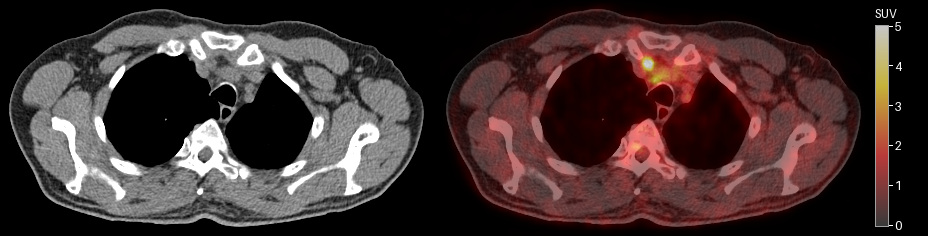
PET/CT with FDG, axial slice; CT on the left, PET fused with CT on the right.
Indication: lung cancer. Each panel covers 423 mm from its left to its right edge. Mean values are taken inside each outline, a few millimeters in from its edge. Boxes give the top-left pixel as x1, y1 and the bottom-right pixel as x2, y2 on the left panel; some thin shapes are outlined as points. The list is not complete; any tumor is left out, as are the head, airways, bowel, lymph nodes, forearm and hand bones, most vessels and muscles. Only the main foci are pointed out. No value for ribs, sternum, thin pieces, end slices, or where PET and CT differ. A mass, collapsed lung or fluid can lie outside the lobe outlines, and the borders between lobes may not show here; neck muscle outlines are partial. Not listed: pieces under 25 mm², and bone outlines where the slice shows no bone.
Thoracic level.
| Structure | Location | Uptake |
|---|---|---|
| upper lobe of the left lung | x1=226 y1=75 x2=312 y2=168 | mean SUV 0.4 |
| upper lobe of the right lung | x1=105 y1=55 x2=218 y2=165 | mean SUV 0.4 |
| left paraspinal muscles | x1=206 y1=170 x2=241 y2=194 | mean SUV 0.8 |
| right paraspinal muscles | x1=163 y1=170 x2=196 y2=198 | mean SUV 0.8 |
| left clavicle | x1=238 y1=44 x2=264 y2=64 | mean SUV 1.4 |
| right clavicle | x1=189 y1=39 x2=205 y2=58 | - |
| left scapula | outline 365,123 377,129 378,137 360,150 359,164 353,176 360,187 358,191 345,194 346,173 336,167 317,172 292,193 289,191 289,187 302,177 336,164 346,153 356,130 | mean SUV 0.9 |
| right scapula | outline 54,117 73,125 76,153 85,164 92,164 125,190 121,199 116,199 110,183 92,174 85,176 78,192 68,189 67,184 75,177 76,170 67,137 52,126 | mean SUV 1.0 |
| sternum | x1=199 y1=31 x2=244 y2=49 | - |
| vertebrae (parts of two levels) | x1=192 y1=120 x2=225 y2=148 and outline 192,143 202,146 196,154 198,161 205,164 216,151 222,158 220,162 234,167 237,176 230,179 216,166 203,174 188,166 175,166 177,161 189,156 and x1=198 y1=187 x2=202 y2=193 | mean SUV 1.7 |
| right ribs | x1=157 y1=41 x2=182 y2=55 and x1=109 y1=67 x2=124 y2=89 and x1=96 y1=118 x2=105 y2=141 and x1=176 y1=139 x2=189 y2=156 and x1=111 y1=159 x2=139 y2=174 | - |
| left ribs | x1=273 y1=64 x2=298 y2=92 and x1=313 y1=118 x2=322 y2=137 and x1=222 y1=146 x2=249 y2=177 and x1=282 y1=161 x2=304 y2=175 | - |
There is a focus of increased uptake in the chest, near the midline (peak above the display maximum of SUV 5), at x1=205 y1=57 x2=217 y2=70. There is a focus of increased uptake in the chest, near the midline (SUV up to 3.9 here), at x1=214 y1=75 x2=224 y2=82.